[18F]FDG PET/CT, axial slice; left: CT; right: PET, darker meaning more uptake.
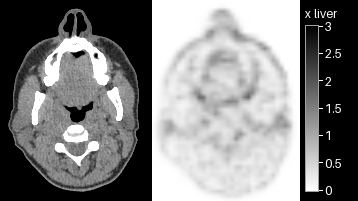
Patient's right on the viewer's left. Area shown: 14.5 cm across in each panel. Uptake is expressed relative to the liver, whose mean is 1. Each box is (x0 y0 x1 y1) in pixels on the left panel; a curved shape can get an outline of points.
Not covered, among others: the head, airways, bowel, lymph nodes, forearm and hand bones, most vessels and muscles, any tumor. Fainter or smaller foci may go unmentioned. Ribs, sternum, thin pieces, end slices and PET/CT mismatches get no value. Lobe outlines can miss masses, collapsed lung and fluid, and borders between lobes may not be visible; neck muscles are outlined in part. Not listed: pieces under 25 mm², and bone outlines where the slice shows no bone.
Level of the upper cervical spine.
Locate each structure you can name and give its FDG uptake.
The cervical vertebrae (parts of two levels) are at (68 125 82 133) and (65 132 87 141) and (89 142 97 150) and (55 143 64 151) and (66 152 85 164).